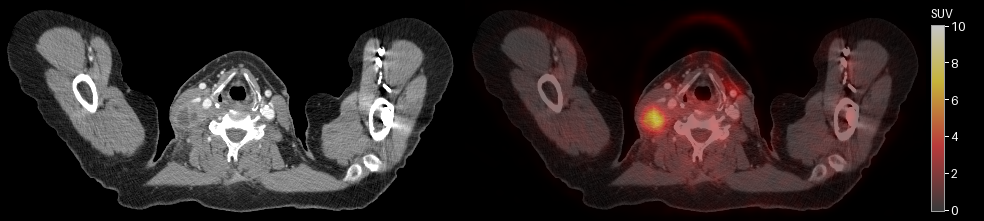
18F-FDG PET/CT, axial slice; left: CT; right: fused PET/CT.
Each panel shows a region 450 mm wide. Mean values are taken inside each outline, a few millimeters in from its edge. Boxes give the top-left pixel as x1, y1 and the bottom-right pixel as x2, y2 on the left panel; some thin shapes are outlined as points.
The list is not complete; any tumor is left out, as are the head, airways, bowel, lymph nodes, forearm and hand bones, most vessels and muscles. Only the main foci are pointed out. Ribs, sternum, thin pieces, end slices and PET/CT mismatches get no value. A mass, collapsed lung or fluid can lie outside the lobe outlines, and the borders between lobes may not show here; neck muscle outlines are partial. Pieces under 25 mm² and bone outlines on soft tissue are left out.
Level of the middle cervical spine.
Structures:
- Left clavicle: x1=347 y1=165 x2=360 y2=178
- Left humerus: x1=369 y1=97 x2=392 y2=140; SUVmean 1.4
- Right humerus: x1=73 y1=73 x2=97 y2=112; SUVmean 0.6
- Left scapula: x1=364 y1=156 x2=379 y2=170
- Cervical vertebra: outline 226,115 234,122 248,116 252,120 257,116 251,125 264,126 261,137 250,138 237,149 235,157 230,155 228,160 226,141 209,128 210,122 220,124
A focus of increased uptake lies in the middle of the neck, far right of the midline, at x1=177 y1=107 x2=200 y2=131; peak SUV 7.6 in this picture.